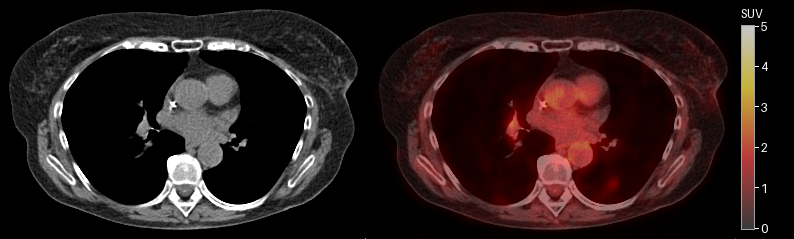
FDG PET/CT, axial view; left: CT; right: fused PET/CT.
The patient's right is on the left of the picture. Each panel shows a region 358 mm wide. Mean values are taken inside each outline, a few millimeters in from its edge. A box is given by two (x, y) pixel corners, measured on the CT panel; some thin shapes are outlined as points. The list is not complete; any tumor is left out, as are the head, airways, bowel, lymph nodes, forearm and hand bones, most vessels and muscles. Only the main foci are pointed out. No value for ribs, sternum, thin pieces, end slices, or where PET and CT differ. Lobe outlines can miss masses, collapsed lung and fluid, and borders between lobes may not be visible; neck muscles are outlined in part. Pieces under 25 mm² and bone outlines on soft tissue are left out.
Thoracic level.
On this slice:
- Left lower lobe: (204, 133)-(295, 204); SUVmean 0.6
- Right lower lobe: (62, 108)-(183, 202); SUVmean 0.4
- Right middle lobe: (64, 56)-(169, 125); SUVmean 0.4
- Left upper lobe: (201, 51)-(306, 142); SUVmean 0.3
- Right upper lobe: outline (128, 49) (186, 53) (186, 64) (170, 84) (157, 68) (141, 59) (126, 55) (107, 56) and (62, 106)-(69, 121)
- Left atrium: (173, 113)-(218, 136); SUVmean 1.7
- Aorta: (173, 80)-(206, 110) and (198, 142)-(223, 167); SUVmean 1.9
- Main pulmonary artery: (207, 76)-(234, 102); SUVmean 1.6
- Left deep back muscles: (191, 203)-(224, 219); SUVmean 0.9
- Right deep back muscles: (151, 203)-(180, 219); SUVmean 1.0
- Left scapula: (289, 156)-(313, 186)
- Right scapula: (47, 156)-(74, 183)
- Sternum: (171, 40)-(202, 51)
- Vertebrae (parts of two levels): (168, 156)-(200, 184) and (191, 188)-(201, 198) and (168, 190)-(178, 199) and (170, 199)-(198, 215)
- Right ribs: (102, 44)-(124, 55) and (64, 74)-(77, 90) and (54, 103)-(61, 116) and (61, 131)-(67, 148) and (74, 165)-(90, 190) and (141, 182)-(169, 206)
- Left ribs: (249, 47)-(266, 58) and (285, 71)-(300, 85) and (305, 96)-(312, 107) and (304, 116)-(311, 128) and (293, 140)-(301, 159) and outline (202, 182) (213, 196) (232, 205) (244, 205) (264, 197) (264, 199) (246, 209) (225, 209) (203, 195) (200, 188)